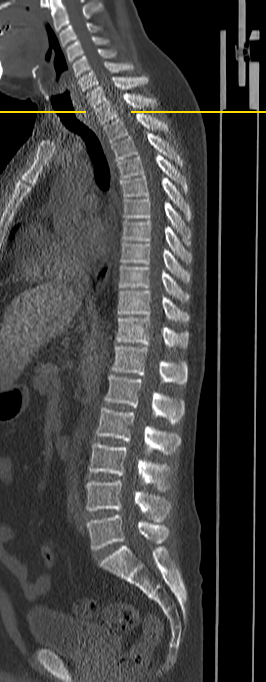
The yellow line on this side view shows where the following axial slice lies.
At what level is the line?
Level: T1.
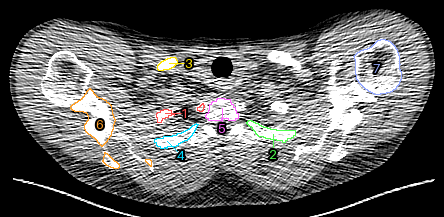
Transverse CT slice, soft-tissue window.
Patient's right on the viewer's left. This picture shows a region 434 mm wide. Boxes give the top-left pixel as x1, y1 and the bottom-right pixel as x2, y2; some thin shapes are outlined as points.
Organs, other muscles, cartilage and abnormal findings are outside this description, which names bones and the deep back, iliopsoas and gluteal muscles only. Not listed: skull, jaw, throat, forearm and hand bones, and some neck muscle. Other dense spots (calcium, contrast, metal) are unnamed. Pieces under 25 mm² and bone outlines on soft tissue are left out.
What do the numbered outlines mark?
1: right rib 1
2: left rib 2
3: right clavicle
4: right rib 2
5: T1
6: right scapula
7: left humerus
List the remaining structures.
Part of T2: x1=229 y1=124 x2=256 y2=142 and x1=189 y1=126 x2=215 y2=145
Left rib 1: x1=271 y1=101 x2=287 y2=112
Left clavicle: x1=267 y1=51 x2=301 y2=71
Right humerus: x1=41 y1=50 x2=92 y2=105
Left scapula: x1=325 y1=60 x2=375 y2=135 and x1=326 y1=143 x2=346 y2=160 and x1=295 y1=143 x2=323 y2=155
Left paraspinal muscles: x1=228 y1=141 x2=259 y2=171
Right paraspinal muscles: x1=189 y1=141 x2=219 y2=169